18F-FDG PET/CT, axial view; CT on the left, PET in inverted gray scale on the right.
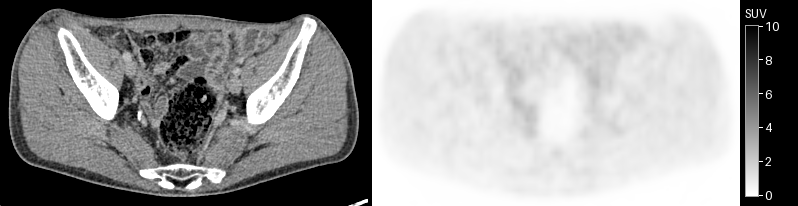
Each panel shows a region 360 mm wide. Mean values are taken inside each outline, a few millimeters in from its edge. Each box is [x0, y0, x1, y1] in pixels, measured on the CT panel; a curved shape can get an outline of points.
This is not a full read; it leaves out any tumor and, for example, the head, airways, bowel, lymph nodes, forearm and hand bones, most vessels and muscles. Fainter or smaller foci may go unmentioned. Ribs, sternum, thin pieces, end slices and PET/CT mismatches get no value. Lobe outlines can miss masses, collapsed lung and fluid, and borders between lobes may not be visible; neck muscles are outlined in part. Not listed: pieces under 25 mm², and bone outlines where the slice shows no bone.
The slice passes through the pelvis.
On this slice:
- Left external iliac artery: [232, 66, 239, 74]
- Right external iliac artery: [123, 51, 130, 61]
- Left external iliac vein: [228, 77, 240, 93]
- Right external iliac vein: [124, 60, 136, 76]
- Left gluteus maximus: outline 331,123 339,123 342,128 339,144 333,150 272,165 239,181 229,181 226,176 238,162 258,149 305,137; SUVmean 0.8
- Right gluteus maximus: outline 27,112 47,125 111,149 136,169 139,179 126,182 103,171 44,155 27,136; SUVmean 0.7
- Left gluteus medius: [263, 45, 342, 139]; SUVmean 1.0
- Right gluteus medius: [21, 42, 99, 134]; SUVmean 0.9
- Left gluteus minimus: outline 312,37 319,37 325,43 313,82 293,110 281,113 281,105 300,76; SUVmean 0.9
- Right gluteus minimus: outline 44,32 50,32 56,40 66,71 82,92 90,110 72,102 58,85 47,64; SUVmean 0.8
- Left iliopsoas: [240, 27, 299, 88]; SUVmean 1.0
- Right iliopsoas: outline 67,18 78,22 119,55 122,70 116,82 107,80 89,60 63,25; SUVmean 1.0
- Left ilium: outline 308,17 314,20 316,28 305,46 293,87 270,118 259,124 249,121 249,95 274,76; SUVmean 1.1
- Right ilium: outline 61,28 73,35 86,61 116,88 117,104 113,118 100,116 75,84 58,38; SUVmean 1.1
- Sacrum: [140, 165, 223, 188]; SUVmean 0.8